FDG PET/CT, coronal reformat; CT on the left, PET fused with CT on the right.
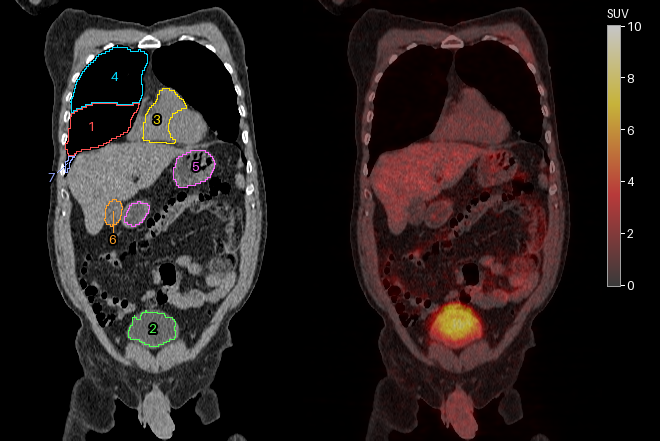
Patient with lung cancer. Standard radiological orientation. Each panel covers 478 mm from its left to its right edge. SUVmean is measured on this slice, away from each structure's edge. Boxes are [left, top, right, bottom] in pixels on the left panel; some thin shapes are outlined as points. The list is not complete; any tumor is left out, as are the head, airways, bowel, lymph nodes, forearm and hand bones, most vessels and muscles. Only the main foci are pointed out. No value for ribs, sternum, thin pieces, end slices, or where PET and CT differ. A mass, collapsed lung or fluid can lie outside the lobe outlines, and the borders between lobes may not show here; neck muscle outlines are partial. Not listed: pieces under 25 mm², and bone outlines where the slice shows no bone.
The plane lies in the front part of the trunk.
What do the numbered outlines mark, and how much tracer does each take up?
1: middle lobe of the right lung, mean SUV 0.3, well below the liver
2: bladder, SUV up to 8.5 here
3: right ventricle, mean SUV 1.2, below the liver
4: upper lobe of the right lung, mean SUV 0.3, well below the liver
5: stomach with its contents, mean SUV 1.4, below the liver
6: gallbladder, mean SUV 0.9, below the liver
7: lower lobe of the right lung
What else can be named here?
Liver: [68, 143, 189, 235]; mean SUV 2.0
Lower lobe of the left lung: [229, 141, 233, 142]
Upper lobe of the left lung: [153, 41, 238, 140]; mean SUV 0.2, well below the liver
Spleen: [235, 175, 244, 187]
Heart muscle: [169, 107, 207, 143]; mean SUV 1.2, below the liver
Right atrium: [128, 109, 144, 140]; mean SUV 1.0, below the liver
Left ventricle: [178, 114, 203, 140]; mean SUV 1.3, below the liver
Portal or splenic vein: [133, 173, 138, 175]
Sternum: [139, 36, 159, 48]
Right ribs: [104, 43, 112, 50] and [86, 54, 93, 63] and [72, 73, 79, 82] and [67, 94, 71, 100] and [63, 113, 69, 121] and [62, 133, 67, 143] and [61, 165, 64, 175] and [62, 190, 67, 198]
Left ribs: [179, 36, 191, 40] and [206, 45, 214, 52] and [225, 64, 231, 72] and [235, 86, 239, 95] and [239, 107, 244, 115] and [242, 131, 247, 143] and [247, 161, 250, 172] and [246, 186, 252, 194]
Increased uptake in or close to the bladder lies at [129, 302, 176, 341]; SUV up to 8.5 here.